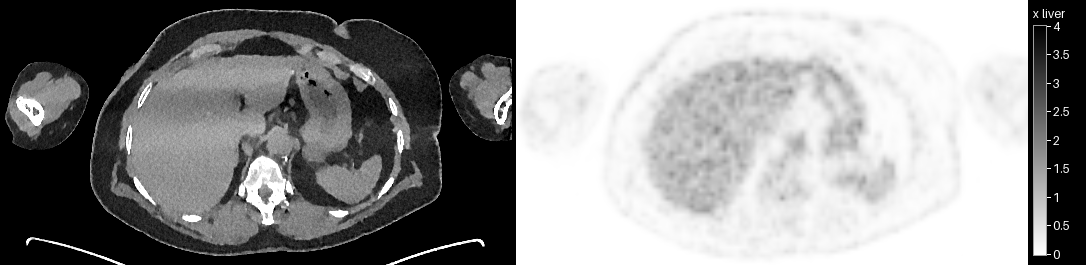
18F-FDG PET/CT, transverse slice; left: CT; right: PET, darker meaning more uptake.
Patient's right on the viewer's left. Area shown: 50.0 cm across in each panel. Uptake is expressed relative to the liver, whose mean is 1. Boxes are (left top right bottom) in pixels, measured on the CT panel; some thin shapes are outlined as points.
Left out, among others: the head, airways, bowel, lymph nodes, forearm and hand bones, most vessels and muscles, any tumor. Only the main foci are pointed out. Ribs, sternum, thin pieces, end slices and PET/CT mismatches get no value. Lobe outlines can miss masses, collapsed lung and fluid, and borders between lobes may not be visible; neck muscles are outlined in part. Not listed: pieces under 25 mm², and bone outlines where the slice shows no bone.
Abdominal level.
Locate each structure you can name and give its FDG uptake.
[{"structure": "right adrenal gland", "location": "(235 141 238 157)"}, {"structure": "liver", "location": "(132 55 304 212)", "uptake": "mean uptake on this slice 1.0 times the whole liver's mean"}, {"structure": "spleen", "location": "(316 156 381 203)", "uptake": "mean uptake 0.8 times the liver's"}, {"structure": "stomach", "location": "(295 59 350 160)", "uptake": "mean uptake 0.9 times the liver's"}, {"structure": "aorta", "location": "(267 128 292 155)", "uptake": "mean uptake 1.0 times the liver's"}, {"structure": "inferior vena cava", "location": "(235 127 251 140)"}, {"structure": "portal and splenic vein", "location": "(350 162 354 169)"}, {"structure": "left deep back muscles", "location": "(274 203 331 236)", "uptake": "mean uptake 0.2 times the liver's"}, {"structure": "right deep back muscles", "location": "(200 205 260 241)", "uptake": "mean uptake 0.2 times the liver's"}, {"structure": "left humerus", "location": "(494 87 511 124)", "uptake": "mean uptake 0.1 times the liver's"}, {"structure": "right humerus", "location": "(15 95 43 124)", "uptake": "mean uptake 0.1 times the liver's"}, {"structure": "vertebrae (parts of two levels)", "location": "(244 156 288 206) and (252 200 277 224)", "uptake": "mean uptake 0.6 times the liver's"}, {"structure": "right ribs", "location": "(138 83 151 105) and (126 126 131 153) and (134 177 153 202) and (239 185 244 195) and (183 215 201 221)"}, {"structure": "left ribs", "location": "(363 71 373 79) and (389 97 396 115) and (397 130 402 152) and (378 177 393 196) and (286 183 292 193) and (330 211 347 216)"}]